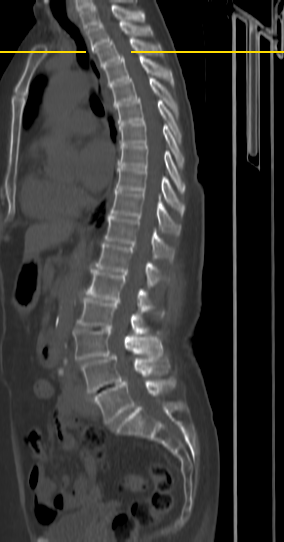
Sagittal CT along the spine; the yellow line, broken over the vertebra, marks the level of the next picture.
The line runs through the body of T3.
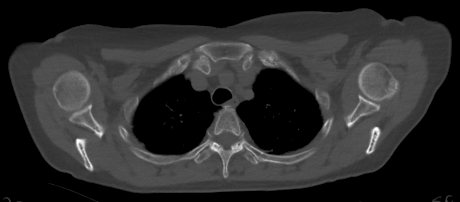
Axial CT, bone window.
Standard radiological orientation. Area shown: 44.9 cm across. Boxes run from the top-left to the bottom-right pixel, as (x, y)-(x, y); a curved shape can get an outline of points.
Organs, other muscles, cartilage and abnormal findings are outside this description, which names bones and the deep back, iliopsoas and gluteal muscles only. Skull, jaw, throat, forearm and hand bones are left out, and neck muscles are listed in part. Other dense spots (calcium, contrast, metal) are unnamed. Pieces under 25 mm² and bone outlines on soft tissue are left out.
[{"structure": "T3 vertebra", "location": "(214, 107)-(240, 135) and outline (233, 145) (240, 145) (241, 149) (229, 158) (225, 177) (222, 173) (224, 168) (222, 159) (210, 146) (220, 146) (224, 150) (228, 150)"}, {"structure": "part of T4", "location": "(195, 151)-(209, 162) and (245, 153)-(256, 163) and (211, 142)-(218, 146)"}, {"structure": "left 1st rib", "location": "outline (269, 54) (277, 56) (284, 62) (298, 81) (279, 68) (267, 66) (264, 61)"}, {"structure": "left 2nd rib", "location": "(316, 92)-(328, 109)"}, {"structure": "left 3rd rib", "location": "(322, 119)-(331, 137)"}, {"structure": "left 4th rib", "location": "outline (243, 133) (245, 140) (264, 154) (292, 156) (310, 150) (312, 152) (292, 163) (259, 160) (245, 148)"}, {"structure": "right 1st rib", "location": "(154, 60)-(183, 86)"}, {"structure": "right 2nd rib", "location": "(124, 99)-(137, 120)"}, {"structure": "right 3rd rib", "location": "(119, 127)-(128, 141)"}, {"structure": "right 4th rib", "location": "outline (209, 132) (209, 144) (194, 157) (159, 164) (134, 152) (141, 150) (160, 156) (181, 156) (204, 143)"}, {"structure": "sternum", "location": "(199, 43)-(251, 61)"}, {"structure": "left clavicle", "location": "(242, 53)-(254, 69)"}, {"structure": "right clavicle", "location": "(191, 54)-(210, 73)"}, {"structure": "left humerus", "location": "(357, 62)-(398, 103)"}, {"structure": "right humerus", "location": "(53, 70)-(90, 114)"}, {"structure": "left scapula", "location": "(343, 93)-(381, 127) and (366, 127)-(381, 153)"}, {"structure": "right scapula", "location": "(68, 103)-(106, 138) and (75, 137)-(92, 170)"}, {"structure": "left deep back muscles", "location": "(230, 156)-(257, 175)"}, {"structure": "right deep back muscles", "location": "(194, 155)-(221, 175)"}]